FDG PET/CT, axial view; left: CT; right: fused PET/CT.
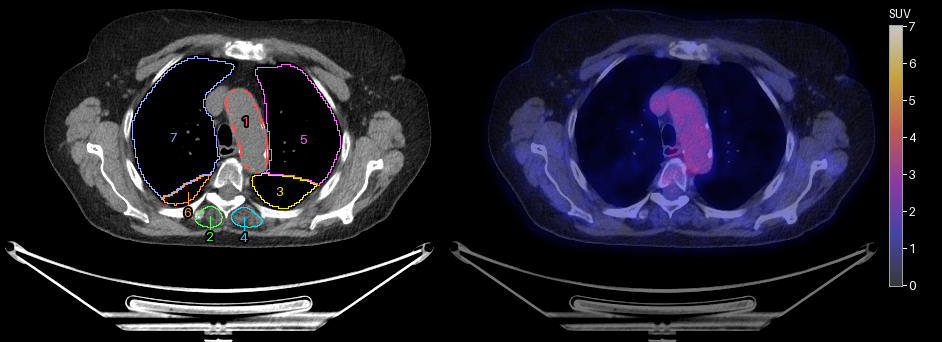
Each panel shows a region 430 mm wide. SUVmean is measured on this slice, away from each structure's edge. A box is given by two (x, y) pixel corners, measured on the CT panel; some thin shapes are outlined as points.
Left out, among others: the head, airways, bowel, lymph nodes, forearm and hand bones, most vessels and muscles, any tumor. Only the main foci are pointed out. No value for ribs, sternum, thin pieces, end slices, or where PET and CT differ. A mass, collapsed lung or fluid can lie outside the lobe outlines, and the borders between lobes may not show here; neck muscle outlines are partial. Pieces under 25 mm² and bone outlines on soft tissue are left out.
Chest.
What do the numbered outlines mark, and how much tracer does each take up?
1: aorta, SUVmean 2.4
2: right deep back muscles, SUVmean 1.2
3: left lower lobe, SUVmean 0.5
4: left deep back muscles, SUVmean 1.1
5: left upper lobe, SUVmean 0.5
6: right lower lobe
7: right upper lobe, SUVmean 0.6
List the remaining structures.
Left scapula: outline (377, 160) (382, 161) (382, 166) (369, 174) (365, 188) (353, 205) (352, 219) (344, 222) (340, 217) (332, 216) (312, 226) (317, 215) (343, 207) (356, 196) (364, 184) (368, 163); SUVmean 1.1
Right scapula: outline (89, 143) (100, 146) (106, 176) (133, 207) (146, 214) (146, 220) (125, 212) (126, 203) (103, 175) (101, 159) (87, 149)
Sternum: (225, 42)-(261, 60)
Vertebra: (214, 160)-(242, 191) and (209, 195)-(245, 215); SUVmean 1.9
Right ribs: (152, 59)-(177, 84) and (124, 112)-(131, 140) and (128, 162)-(143, 191) and outline (206, 193) (206, 196) (190, 216) (172, 216) (163, 212) (191, 205)
Left ribs: (315, 81)-(335, 110) and (341, 136)-(348, 162) and (317, 175)-(337, 200) and (257, 206)-(297, 217)